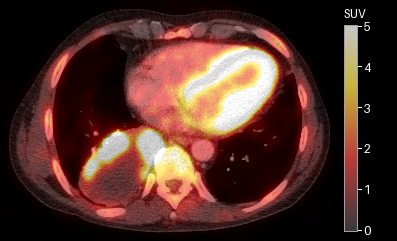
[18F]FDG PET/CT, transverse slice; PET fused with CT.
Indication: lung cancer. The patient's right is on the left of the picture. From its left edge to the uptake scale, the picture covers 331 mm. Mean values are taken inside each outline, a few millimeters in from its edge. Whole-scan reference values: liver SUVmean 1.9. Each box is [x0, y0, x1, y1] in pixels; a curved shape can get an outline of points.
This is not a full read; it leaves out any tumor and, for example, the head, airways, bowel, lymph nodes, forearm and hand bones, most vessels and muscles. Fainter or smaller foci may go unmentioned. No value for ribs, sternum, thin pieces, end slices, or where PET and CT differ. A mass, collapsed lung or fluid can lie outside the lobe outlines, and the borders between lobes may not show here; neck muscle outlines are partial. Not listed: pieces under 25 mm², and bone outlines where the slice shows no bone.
Chest.
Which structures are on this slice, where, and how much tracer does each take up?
On this slice:
Lower lobe of the left lung: [206, 89, 300, 202]; mean SUV 0.4, well below the liver
Lower lobe of the right lung: [52, 82, 131, 190]; mean SUV 0.5, well below the liver
Middle lobe of the right lung: [60, 35, 125, 98]; mean SUV 0.2, well below the liver
Upper lobe of the left lung: [285, 74, 296, 90]
Heart muscle: outline 244,48 262,49 273,55 279,69 276,87 247,122 230,131 212,130 212,125 227,122 245,111 265,90 271,78 268,60 259,54 249,54 232,64 213,84 195,91 188,101 184,91 198,75; above the display maximum of SUV 5
Left atrium: [161, 105, 210, 130]; mean SUV 2.6, above the liver
Right atrium: [124, 63, 183, 122]; mean SUV 1.6, below the liver
Left ventricle: [189, 55, 270, 125]; mean SUV 4.0, well above the liver
Right ventricle: [152, 42, 245, 90]; mean SUV 2.0, similar to the liver
Aorta: [191, 139, 213, 161]; mean SUV 1.6, below the liver
Left paraspinal muscles: [178, 199, 227, 219]; mean SUV 0.9
Right paraspinal muscles: [128, 199, 168, 219]; mean SUV 0.8
Sternum: [171, 31, 180, 37]
Vertebrae (parts of two levels): [155, 146, 193, 191] and [158, 191, 187, 207]; overlapped by the focus
Right ribs: [52, 54, 66, 85] and [44, 109, 51, 139] and [52, 160, 70, 193] and [142, 175, 154, 196] and [97, 208, 123, 216]
Left ribs: [263, 31, 287, 56] and [298, 85, 305, 105] and [300, 126, 307, 150] and [193, 173, 215, 201] and [244, 180, 287, 210]
Focal uptake at the edge of the spine, at [135, 130, 187, 185]: peak above the display maximum of SUV 5. A focus of increased uptake lies in the chest, right of the midline, next to the lower lobe of the right lung, at [83, 130, 132, 181]; peak above the display maximum of SUV 5. Focal uptake in the chest, near the midline, next to the spine, at [164, 179, 173, 184]: SUV up to 2.7 here. Uptake next to a vertebra can come from degenerative change or muscle, though infection, inflammation or a tumor can look alike.